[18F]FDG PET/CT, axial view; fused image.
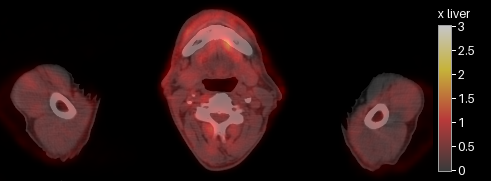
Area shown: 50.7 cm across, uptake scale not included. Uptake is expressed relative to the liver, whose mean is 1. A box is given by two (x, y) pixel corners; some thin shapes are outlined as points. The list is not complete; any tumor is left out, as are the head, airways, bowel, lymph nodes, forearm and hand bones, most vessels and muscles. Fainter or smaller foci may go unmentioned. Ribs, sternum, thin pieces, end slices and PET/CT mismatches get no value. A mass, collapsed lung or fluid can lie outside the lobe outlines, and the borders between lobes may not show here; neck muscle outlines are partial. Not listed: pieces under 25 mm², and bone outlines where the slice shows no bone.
Level of the middle cervical spine.
The left humerus is at (365, 103)-(388, 128), about 0.5 x liver. The right humerus is at (50, 93)-(74, 118), about 0.4 x liver. The cervical vertebrae (parts of two levels) are at (213, 94)-(225, 99) and (196, 96)-(242, 140).
Focal uptake at the level of the middle of the neck, over 4 cm in front of the spine, near the midline, at (226, 42)-(229, 48): up to 1.5 x liver.